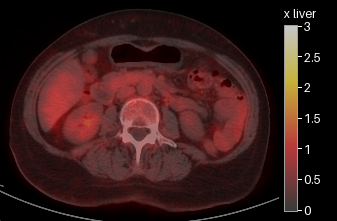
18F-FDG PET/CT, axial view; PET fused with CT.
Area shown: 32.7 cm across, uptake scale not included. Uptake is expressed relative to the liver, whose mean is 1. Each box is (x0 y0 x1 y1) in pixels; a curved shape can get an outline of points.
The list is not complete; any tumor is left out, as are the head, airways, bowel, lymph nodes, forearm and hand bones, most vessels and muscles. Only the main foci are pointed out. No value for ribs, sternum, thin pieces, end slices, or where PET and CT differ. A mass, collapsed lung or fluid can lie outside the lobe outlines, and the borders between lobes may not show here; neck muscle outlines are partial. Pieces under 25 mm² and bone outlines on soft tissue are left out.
The slice passes through the abdomen.
Outlined structures:
- Gallbladder: (83 50 96 63)
- Left kidney: (180 111 204 139)
- Right kidney: (64 102 102 142); mean uptake 0.9 times the liver's
- Liver: (38 58 83 130); mean uptake on this slice 0.8 times the whole liver's mean
- Pancreas: (103 71 129 83); mean uptake 0.7 times the liver's
- Stomach: (110 44 182 70); mean uptake 0.2 times the liver's
- Aorta: (137 82 151 95)
- Inferior vena cava: (116 85 134 97)
- Left deep back muscles: (143 148 188 180); mean uptake 0.3 times the liver's
- Right deep back muscles: (84 145 133 178); mean uptake 0.3 times the liver's
- Left psoas: (162 108 177 137); mean uptake 0.3 times the liver's
- Right psoas: (101 107 116 132); mean uptake 0.4 times the liver's
- Vertebra: outline 138,98 154,105 158,113 158,132 175,146 157,141 146,142 140,148 137,162 135,146 116,135 124,130 120,120 121,109 127,102; mean uptake 0.7 times the liver's